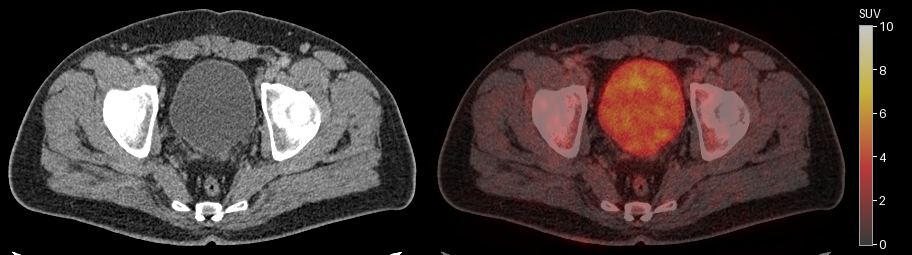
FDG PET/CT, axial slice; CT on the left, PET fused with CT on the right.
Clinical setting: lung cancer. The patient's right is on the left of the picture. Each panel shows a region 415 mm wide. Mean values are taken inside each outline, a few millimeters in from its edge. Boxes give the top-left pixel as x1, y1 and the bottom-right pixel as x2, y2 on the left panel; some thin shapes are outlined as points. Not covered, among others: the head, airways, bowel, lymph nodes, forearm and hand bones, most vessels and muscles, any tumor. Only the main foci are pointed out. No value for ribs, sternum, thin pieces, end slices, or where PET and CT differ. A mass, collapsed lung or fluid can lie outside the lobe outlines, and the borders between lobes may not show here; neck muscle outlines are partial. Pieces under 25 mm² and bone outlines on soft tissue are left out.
The slice passes through the pelvis.
| Structure | Location | Uptake |
|---|---|---|
| urinary bladder | x1=170 y1=60 x2=254 y2=143 | peak SUV 6.0 in this picture |
| left external iliac or femoral artery | x1=279 y1=57 x2=290 y2=67 | - |
| right external iliac or femoral artery | x1=135 y1=59 x2=145 y2=68 | - |
| left external iliac or femoral vein | x1=265 y1=65 x2=279 y2=79 | - |
| right external iliac or femoral vein | x1=145 y1=66 x2=158 y2=82 | - |
| left gluteus maximus | x1=248 y1=157 x2=376 y2=222 | SUVmean 0.6 |
| right gluteus maximus | x1=46 y1=154 x2=171 y2=218 | SUVmean 0.6 |
| left gluteus medius | x1=323 y1=94 x2=376 y2=162 | SUVmean 0.7 |
| right gluteus medius | x1=43 y1=92 x2=90 y2=164 | SUVmean 0.8 |
| left gluteus minimus | outline 337,86 342,86 347,95 344,127 327,150 303,156 331,121 337,104 | SUVmean 0.9 |
| right gluteus minimus | x1=78 y1=91 x2=121 y2=151 | SUVmean 0.9 |
| left iliopsoas | x1=282 y1=59 x2=319 y2=87 | SUVmean 1.1 |
| right iliopsoas | x1=95 y1=57 x2=144 y2=87 | SUVmean 1.0 |
| left ilium and acetabulum | x1=260 y1=83 x2=319 y2=159 | SUVmean 1.6 |
| right ilium and acetabulum | x1=103 y1=85 x2=158 y2=156 | SUVmean 1.6 |
| sacrum | x1=195 y1=200 x2=247 y2=221 and x1=172 y1=200 x2=188 y2=210 | SUVmean 1.4 |
| left femur | x1=293 y1=107 x2=307 y2=121 | - |